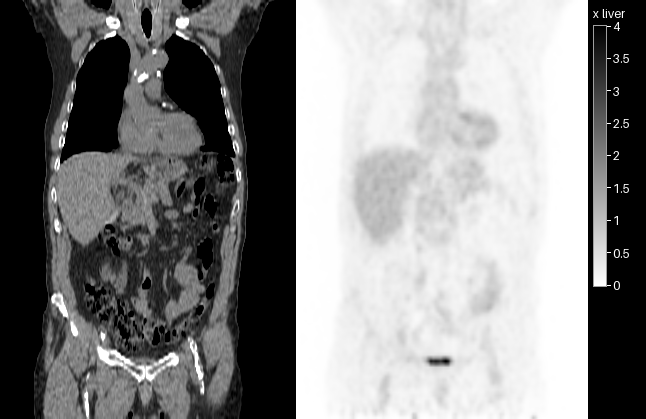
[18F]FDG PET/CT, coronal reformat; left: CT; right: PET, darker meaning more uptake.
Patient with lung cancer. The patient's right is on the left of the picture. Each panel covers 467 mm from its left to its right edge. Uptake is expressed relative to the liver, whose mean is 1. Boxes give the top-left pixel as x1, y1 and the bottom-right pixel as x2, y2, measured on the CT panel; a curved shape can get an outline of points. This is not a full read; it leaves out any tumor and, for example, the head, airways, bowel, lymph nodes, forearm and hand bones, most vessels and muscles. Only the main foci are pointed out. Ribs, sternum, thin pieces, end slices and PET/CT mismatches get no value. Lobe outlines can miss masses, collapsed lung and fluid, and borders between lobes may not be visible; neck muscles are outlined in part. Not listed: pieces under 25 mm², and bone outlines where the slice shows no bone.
The plane lies in the middle of the trunk.
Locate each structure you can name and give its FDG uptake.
On this slice:
Bladder: x1=132 y1=356 x2=154 y2=365; peak above the display maximum of 4 x liver
Gallbladder: x1=113 y1=206 x2=118 y2=215
Liver: x1=56 y1=153 x2=130 y2=246; here 1.0 times the whole liver's mean
Lower lobe of the left lung: x1=222 y1=147 x2=234 y2=155
Lower lobe of the right lung: x1=61 y1=138 x2=112 y2=158; about 0.3 x liver
Middle lobe of the right lung: x1=66 y1=100 x2=121 y2=146; about 0.2 x liver
Upper lobe of the left lung: x1=163 y1=34 x2=231 y2=152; about 0.2 x liver
Upper lobe of the right lung: x1=74 y1=34 x2=129 y2=102; about 0.2 x liver
Pancreas: x1=127 y1=181 x2=172 y2=224; about 0.7 x liver
Stomach with its contents: x1=149 y1=156 x2=186 y2=180; about 0.8 x liver
Left lobe of the thyroid: x1=151 y1=6 x2=161 y2=40; about 0.5 x liver
Right lobe of the thyroid: x1=127 y1=3 x2=142 y2=33; about 0.5 x liver
Heart muscle: outline 163,113 186,113 187,116 191,116 194,119 202,138 202,143 195,152 187,152 186,155 166,155 165,152 157,152 154,149 149,134 153,134 153,137 164,147 168,147 169,150 188,150 195,143 195,134 188,121 185,121 184,118 166,118 165,121 162,118; about 0.7 x liver
Right atrium: x1=116 y1=113 x2=148 y2=155; about 0.7 x liver
Left ventricle: x1=150 y1=116 x2=194 y2=149; about 0.8 x liver
Right ventricle: x1=146 y1=141 x2=154 y2=152
Aorta: x1=125 y1=84 x2=156 y2=127 and x1=138 y1=53 x2=168 y2=74; about 0.7 x liver
Left external iliac or femoral artery: x1=188 y1=338 x2=202 y2=374
Right external iliac or femoral artery: x1=100 y1=328 x2=105 y2=340
Left external iliac or femoral vein: x1=182 y1=341 x2=194 y2=374
Right external iliac or femoral vein: x1=102 y1=338 x2=108 y2=346
IVC: x1=121 y1=153 x2=133 y2=158
Portal or splenic vein: outline 121,175 138,184 144,196 142,193 140,196 139,193 132,193 128,187 121,187 120,183 113,183 115,178 120,178 and x1=146 y1=197 x2=158 y2=202
Pulmonary artery: x1=144 y1=78 x2=160 y2=99; about 0.7 x liver
Left iliopsoas muscle: x1=204 y1=322 x2=225 y2=365
Right iliopsoas muscle: x1=68 y1=313 x2=98 y2=374; about 0.3 x liver
Left pubis: x1=146 y1=353 x2=178 y2=380; about 0.4 x liver
Right pubis: outline 97,347 101,347 102,350 116,350 123,360 129,360 135,366 142,366 144,372 142,380 138,380 123,365 108,365 107,362 100,359; about 0.5 x liver
Right iliac bone: x1=51 y1=294 x2=66 y2=315; about 0.4 x liver
Right pelvic bone: x1=70 y1=322 x2=77 y2=334
Left clavicle: x1=176 y1=19 x2=187 y2=27
Right clavicle: x1=107 y1=16 x2=118 y2=30
Right ribs: x1=105 y1=28 x2=115 y2=40 and x1=89 y1=44 x2=93 y2=49 and x1=72 y1=81 x2=75 y2=90 and x1=68 y1=103 x2=71 y2=112 and x1=62 y1=122 x2=66 y2=130 and x1=59 y1=138 x2=63 y2=146 and x1=55 y1=156 x2=58 y2=171 and x1=51 y1=188 x2=55 y2=202 and x1=55 y1=219 x2=58 y2=230
Left ribs: x1=177 y1=31 x2=187 y2=40 and x1=201 y1=47 x2=205 y2=52 and x1=214 y1=66 x2=219 y2=74 and x1=220 y1=88 x2=224 y2=96 and x1=225 y1=109 x2=229 y2=118 and x1=228 y1=125 x2=233 y2=133 and x1=233 y1=141 x2=238 y2=152 and x1=236 y1=169 x2=240 y2=180 and x1=232 y1=200 x2=238 y2=215